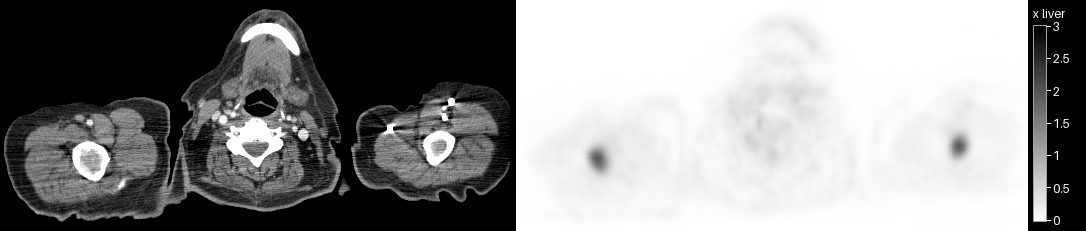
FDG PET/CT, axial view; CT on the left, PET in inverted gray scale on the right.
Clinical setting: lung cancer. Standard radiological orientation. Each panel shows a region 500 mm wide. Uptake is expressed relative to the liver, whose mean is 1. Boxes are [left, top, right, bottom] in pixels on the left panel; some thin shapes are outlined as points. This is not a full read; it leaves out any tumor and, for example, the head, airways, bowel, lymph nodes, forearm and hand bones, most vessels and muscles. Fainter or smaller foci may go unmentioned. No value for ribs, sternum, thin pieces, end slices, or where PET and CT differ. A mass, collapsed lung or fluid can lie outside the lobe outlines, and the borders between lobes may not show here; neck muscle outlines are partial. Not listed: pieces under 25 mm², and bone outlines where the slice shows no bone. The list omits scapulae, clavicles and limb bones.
Level of the middle cervical spine.
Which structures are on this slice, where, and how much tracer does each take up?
Cervical vertebra: [226, 122, 283, 166]; mean uptake 0.4 times the liver's
A focus of increased uptake lies in the right arm or shoulder, at [75, 151, 88, 167]; peak uptake 2.0 times the liver's mean. A focus of increased uptake lies in the left arm or shoulder, at [437, 139, 448, 153]; peak uptake 1.9 times the liver's mean.